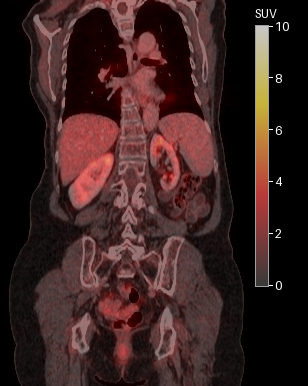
FDG PET/CT, coronal reformat; PET fused with CT.
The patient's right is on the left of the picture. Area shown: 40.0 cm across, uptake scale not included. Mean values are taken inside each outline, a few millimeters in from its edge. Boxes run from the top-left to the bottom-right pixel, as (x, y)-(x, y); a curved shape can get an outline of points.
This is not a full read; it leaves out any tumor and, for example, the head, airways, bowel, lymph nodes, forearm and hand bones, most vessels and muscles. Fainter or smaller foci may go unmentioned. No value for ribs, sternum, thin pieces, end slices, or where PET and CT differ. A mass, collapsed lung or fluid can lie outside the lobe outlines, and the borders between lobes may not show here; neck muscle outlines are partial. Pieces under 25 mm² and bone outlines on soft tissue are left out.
The plane lies in the middle of the trunk.
Outlined structures:
- Left kidney: (149, 135)-(179, 192); SUVmean 2.6
- Right kidney: (68, 154)-(112, 207); SUVmean 3.0
- Liver: (59, 114)-(117, 185); SUVmean 2.5
- Left lower lobe: outline (159, 79) (171, 86) (175, 92) (192, 94) (202, 117) (193, 111) (174, 111) (173, 113) (164, 113) (160, 117) (161, 112) (165, 111) (168, 105) (174, 103) (177, 96) (171, 89) (164, 93) (158, 83); SUVmean 0.8
- Right lower lobe: (62, 52)-(122, 121) and (114, 71)-(122, 76); SUVmean 0.6
- Left upper lobe: (134, 0)-(192, 93); SUVmean 0.6
- Right upper lobe: (66, 9)-(122, 76); SUVmean 0.6
- Spleen: (158, 112)-(212, 177); SUVmean 2.0
- Left atrium: (133, 75)-(145, 89)
- Aorta: (142, 103)-(157, 130) and (137, 34)-(155, 53); SUVmean 1.9
- Pulmonary artery: (148, 51)-(159, 59); SUVmean 2.2
- Left deep back muscles: (136, 225)-(155, 233)
- Right deep back muscles: (92, 206)-(119, 246) and (104, 0)-(108, 1); SUVmean 0.6
- Left gluteus maximus: (188, 294)-(218, 385); SUVmean 0.6
- Right gluteus maximus: (36, 268)-(71, 383); SUVmean 0.6
- Left gluteus medius: (177, 244)-(202, 301); SUVmean 0.7
- Right gluteus medius: (62, 238)-(82, 289); SUVmean 0.7
- Left psoas: (147, 174)-(155, 201)
- Left ilium: (156, 236)-(183, 295); SUVmean 1.1
- Left hip bone: (155, 307)-(174, 359); SUVmean 0.9
- Right ilium: (81, 236)-(94, 288); SUVmean 1.1
- Right hip bone: (72, 313)-(89, 353); SUVmean 1.0
- Sacrum: (131, 251)-(160, 288) and (93, 251)-(120, 286) and (117, 266)-(133, 276); SUVmean 1.0
- Left scapula: outline (177, 0) (194, 0) (195, 2) (194, 12) (197, 19) (198, 33) (206, 56) (207, 72) (204, 81) (202, 78) (203, 58) (197, 35) (196, 17) (185, 3) (180, 3)
- Right scapula: outline (35, 15) (37, 15) (39, 19) (39, 21) (41, 22) (42, 25) (44, 26) (47, 32) (53, 32) (54, 30) (56, 30) (57, 28) (60, 28) (59, 31) (57, 31) (56, 33) (54, 33) (50, 39) (50, 42) (51, 43) (51, 48) (49, 51) (49, 55) (50, 56) (49, 58) (49, 80) (50, 81) (50, 89) (53, 95) (55, 97) (55, 98) (54, 98) (53, 100) (51, 96) (51, 92) (50, 91) (50, 84) (48, 80) (48, 49) (50, 46) (50, 41) (47, 36) (45, 36) (43, 35) (42, 32) (40, 31) (37, 24) (35, 23) (34, 21) (34, 17)
- Vertebrae (parts of 13 levels): (111, 0)-(133, 5) and outline (101, 0) (107, 2) (109, 6) (116, 6) (115, 8) (119, 15) (124, 15) (128, 12) (127, 4) (134, 0) (137, 1) (131, 7) (132, 18) (114, 20) (111, 9) (104, 8) (100, 3) and (117, 21)-(133, 33) and (122, 34)-(132, 40) and (122, 94)-(133, 106) and (121, 107)-(140, 123) and (120, 124)-(144, 138) and (119, 142)-(145, 158) and (118, 161)-(144, 175) and (109, 180)-(127, 207) and (131, 184)-(145, 209) and (113, 197)-(118, 205) and (139, 199)-(144, 207) and (122, 206)-(136, 224) and (148, 206)-(154, 213) and (122, 223)-(135, 237) and (138, 236)-(140, 241) and (141, 236)-(143, 241) and (111, 240)-(140, 254); SUVmean 1.4
- Right ribs: (81, 2)-(102, 10) and (68, 19)-(75, 29) and (64, 34)-(69, 44) and (62, 49)-(66, 59) and (62, 64)-(65, 72) and (62, 79)-(65, 89) and (62, 97)-(64, 106) and (58, 118)-(61, 130) and (55, 152)-(57, 162) and (56, 186)-(58, 192)
- Left ribs: (136, 0)-(144, 5) and (160, 0)-(174, 6) and (179, 13)-(185, 21) and (184, 26)-(190, 35) and (189, 43)-(192, 51) and (189, 58)-(194, 68) and (191, 75)-(196, 85) and (194, 92)-(199, 104) and (205, 122)-(209, 132) and (214, 159)-(217, 171)
On PET there is increased uptake at (156, 139)-(161, 145), in or next to the left kidney (peak SUV 4.6 in this picture). On PET there is increased uptake at (92, 161)-(95, 164) and (105, 156)-(109, 164), in or next to the right kidney (brightest of these: peak SUV 4.9 in this picture).